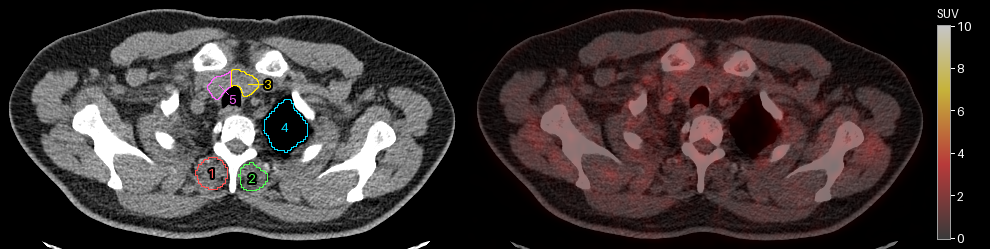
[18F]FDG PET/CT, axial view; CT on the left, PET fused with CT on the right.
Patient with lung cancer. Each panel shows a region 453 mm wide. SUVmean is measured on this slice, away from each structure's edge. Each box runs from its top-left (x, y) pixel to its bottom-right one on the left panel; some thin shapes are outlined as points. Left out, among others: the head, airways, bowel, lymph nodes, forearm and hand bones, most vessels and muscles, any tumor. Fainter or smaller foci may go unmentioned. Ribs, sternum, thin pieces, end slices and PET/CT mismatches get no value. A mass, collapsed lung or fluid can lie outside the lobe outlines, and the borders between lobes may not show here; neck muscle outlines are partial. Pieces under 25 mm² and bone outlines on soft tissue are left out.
The slice passes through the thoracic inlet.
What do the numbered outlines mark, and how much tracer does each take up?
1: right deep back muscles, SUVmean about 0.7
2: left deep back muscles, SUVmean about 0.6
3: left thyroid lobe, SUVmean about 1.2
4: left upper lobe, SUVmean about 0.4
5: right thyroid lobe, SUVmean about 1.0
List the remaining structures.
Left clavicle: (256, 51) to (288, 75); SUVmean about 1.5
Right clavicle: (192, 44) to (226, 70); SUVmean about 1.6
Left scapula: outline (377, 122) (384, 122) (393, 130) (394, 141) (375, 155) (375, 166) (362, 186) (361, 198) (348, 201) (347, 194) (356, 184) (357, 174) (344, 170) (327, 172) (355, 155); SUVmean about 1.0
Right scapula: outline (86, 105) (95, 105) (103, 123) (147, 159) (132, 154) (117, 158) (115, 170) (121, 181) (120, 189) (109, 185) (110, 169) (96, 153) (93, 139) (73, 127) (75, 114); SUVmean about 0.9
Vertebra: (221, 116) to (254, 144) and outline (217, 143) (234, 156) (248, 150) (256, 151) (256, 155) (237, 167) (233, 192) (229, 189) (231, 177) (228, 162) (214, 149); SUVmean about 1.5
Right ribs: (161, 96) to (177, 115) and (215, 124) to (220, 131) and (157, 133) to (173, 147)
Left ribs: (292, 94) to (313, 119) and (303, 145) to (319, 161)